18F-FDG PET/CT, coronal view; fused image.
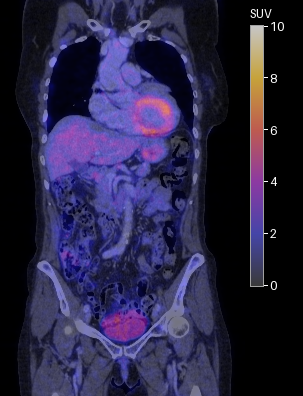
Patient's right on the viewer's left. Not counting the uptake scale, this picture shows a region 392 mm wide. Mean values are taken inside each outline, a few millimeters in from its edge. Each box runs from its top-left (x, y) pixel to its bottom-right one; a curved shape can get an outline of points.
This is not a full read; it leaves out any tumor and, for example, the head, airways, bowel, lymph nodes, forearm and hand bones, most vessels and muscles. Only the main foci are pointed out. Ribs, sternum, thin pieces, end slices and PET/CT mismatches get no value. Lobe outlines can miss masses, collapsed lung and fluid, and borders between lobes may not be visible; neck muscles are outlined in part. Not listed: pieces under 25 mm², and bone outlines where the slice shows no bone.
The plane lies in the front part of the trunk.
The bladder is at (104, 320) to (144, 341), SUV up to 4.7 here. Gallbladder (68, 160) to (86, 171): mean SUV 2.2, below the liver. The liver is at (45, 115) to (149, 180), mean SUV 2.7. Lower lobe of the right lung at (47, 124) to (53, 130). Middle lobe of the right lung (48, 81) to (90, 123): mean SUV 0.4, well below the liver. Upper lobe of the left lung (135, 41) to (191, 126): mean SUV 0.4, well below the liver. The upper lobe of the right lung is at (51, 37) to (99, 82), mean SUV 0.4, well below the liver. The pancreas is at (95, 167) to (116, 205) and (135, 162) to (149, 176), mean SUV 2.3, similar to the liver. Stomach with its contents (140, 137) to (167, 162): mean SUV 2.9, similar to the liver. Heart muscle, outline (145, 82) (162, 84) (175, 98) (179, 107) (179, 121) (170, 131) (165, 133) (150, 132) (135, 120) (130, 107) (138, 99) (136, 88), mean SUV 2.5, similar to the liver. The right atrium is at (87, 81) to (118, 125), mean SUV 1.8, below the liver. Left ventricle, (144, 89) to (175, 128) and (131, 94) to (137, 105), mean SUV 3.7, above the liver. The right ventricle is at (112, 106) to (147, 134), mean SUV 2.4, similar to the liver. Aorta (98, 44) to (129, 101) and (117, 199) to (132, 248): mean SUV 2.0, below the liver. The left external iliac or femoral artery is at (154, 304) to (158, 310). Left common iliac artery at (117, 250) to (121, 254). Right common iliac artery at (103, 247) to (118, 258). Right external iliac or femoral artery at (82, 304) to (88, 311). Left external iliac or femoral vein at (152, 308) to (157, 320). The right external iliac or femoral vein is at (84, 311) to (90, 321). Portal or splenic vein: (106, 172) to (114, 179) and (93, 150) to (100, 155) and (130, 166) to (135, 170). The pulmonary trunk is at (121, 62) to (139, 84), mean SUV 2.2, below the liver. The left gluteus medius is at (196, 267) to (210, 318), mean SUV 0.7. Right gluteus medius, (30, 282) to (46, 326), mean SUV 0.7. Left gluteus minimus, (185, 275) to (200, 322), mean SUV 0.7. Right gluteus minimus (42, 272) to (56, 316): mean SUV 0.7. The left iliopsoas muscle is at outline (187, 261) (184, 277) (177, 285) (169, 307) (162, 312) (159, 290) (163, 292) (168, 288) and (173, 332) to (193, 356), mean SUV 0.9. Right iliopsoas muscle (60, 281) to (81, 318) and (56, 338) to (73, 356): mean SUV 0.9. Left iliac bone, acetabulum and pubis outline (196, 253) (202, 255) (203, 261) (191, 272) (186, 281) (184, 293) (181, 297) (182, 307) (184, 308) (182, 312) (173, 314) (168, 319) (166, 323) (168, 324) (168, 329) (167, 327) (165, 334) (148, 337) (133, 358) (125, 355) (125, 345) (130, 345) (137, 340) (172, 306) (178, 287) (185, 277) (190, 259): mean SUV 1.4. Right acetabulum and pubis outline (77, 320) (81, 320) (87, 326) (100, 332) (115, 345) (118, 345) (121, 354) (114, 358) (112, 357) (99, 339) (79, 331) (75, 323): mean SUV 1.3. The right iliac bone is at outline (42, 260) (45, 260) (50, 265) (55, 274) (66, 300) (67, 314) (64, 314) (60, 308) (60, 300) (53, 280) (37, 267) (37, 263), mean SUV 1.4. The left clavicle is at (129, 21) to (149, 36). The right clavicle is at (87, 19) to (108, 34). Left femur (168, 315) to (188, 338) and (190, 384) to (200, 395): mean SUV 0.5. Right femur: (64, 325) to (72, 334) and (51, 392) to (58, 395). The right ribs are at (75, 36) to (85, 42) and (60, 45) to (66, 48) and (49, 57) to (55, 65) and (45, 77) to (48, 85) and (43, 94) to (47, 99) and (43, 109) to (46, 121) and (42, 135) to (46, 142) and (40, 156) to (44, 164) and (44, 180) to (48, 188). Left ribs at (148, 34) to (158, 40) and (166, 41) to (174, 46) and (180, 54) to (186, 61) and (187, 74) to (191, 81) and (192, 91) to (196, 96) and (192, 104) to (196, 114) and (192, 128) to (196, 136) and (194, 149) to (198, 157) and (192, 174) to (196, 181).
On PET there is increased uptake at (112, 314) to (129, 338), (132, 320) to (135, 323) and (133, 332) to (136, 333), in or next to the bladder (highest among them: SUV up to 5.2 here).